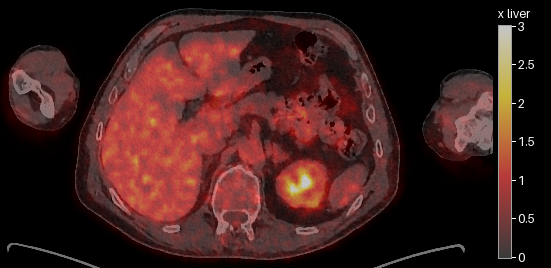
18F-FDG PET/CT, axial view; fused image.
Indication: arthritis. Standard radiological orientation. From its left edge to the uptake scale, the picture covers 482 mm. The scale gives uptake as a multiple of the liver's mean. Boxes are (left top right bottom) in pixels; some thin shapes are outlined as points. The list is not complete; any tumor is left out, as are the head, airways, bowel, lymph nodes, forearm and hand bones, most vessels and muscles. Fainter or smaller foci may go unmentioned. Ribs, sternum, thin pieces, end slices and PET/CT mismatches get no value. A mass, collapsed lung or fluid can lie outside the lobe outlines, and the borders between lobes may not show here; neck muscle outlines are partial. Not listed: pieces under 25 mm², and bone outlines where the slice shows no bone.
Abdominal level.
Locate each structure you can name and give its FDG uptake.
Left adrenal gland: (273 144 285 161). Right adrenal gland at (203 156 212 170). The left kidney is at (276 159 328 207), mean uptake 1.6 times the liver's. Liver (102 30 253 221): here 1.0 times the whole liver's mean. Pancreas (228 92 284 114): mean uptake 0.4 times the liver's. Spleen, (331 167 365 207), mean uptake 0.7 times the liver's. Stomach, (234 58 270 94), mean uptake 0.4 times the liver's. Aorta, (239 139 262 163), mean uptake 0.9 times the liver's. Inferior vena cava (200 133 224 154): mean uptake 0.9 times the liver's. Portal and splenic vein: (199 108 273 123). The left deep back muscles are at (244 230 304 250), mean uptake 0.3 times the liver's. Right deep back muscles, (169 225 228 249), mean uptake 0.3 times the liver's. The left humerus is at (455 92 492 149), mean uptake 0.3 times the liver's. Right humerus outline 22,67 38,79 41,89 52,98 55,107 52,118 42,114 41,98 37,92 32,89 16,91 13,72: mean uptake 0.2 times the liver's. Vertebra, (213 164 259 240), mean uptake 0.7 times the liver's. Right ribs at (124 63 131 76) and (108 88 117 102) and (96 123 101 141) and (110 190 129 213) and (163 225 180 232). The left ribs are at (367 106 374 122) and (376 140 381 156) and (346 196 361 215) and (295 227 317 234).
Increased uptake in or close to the left kidney lies at (288 173 311 194); peak over 3 x liver, where the scale ends.